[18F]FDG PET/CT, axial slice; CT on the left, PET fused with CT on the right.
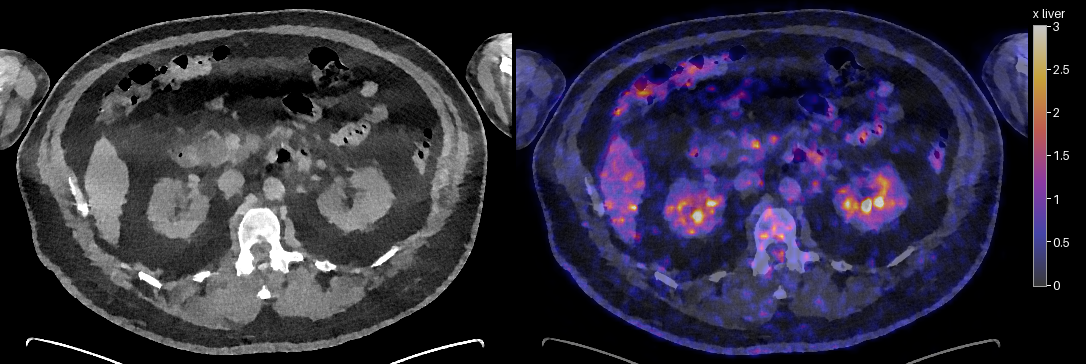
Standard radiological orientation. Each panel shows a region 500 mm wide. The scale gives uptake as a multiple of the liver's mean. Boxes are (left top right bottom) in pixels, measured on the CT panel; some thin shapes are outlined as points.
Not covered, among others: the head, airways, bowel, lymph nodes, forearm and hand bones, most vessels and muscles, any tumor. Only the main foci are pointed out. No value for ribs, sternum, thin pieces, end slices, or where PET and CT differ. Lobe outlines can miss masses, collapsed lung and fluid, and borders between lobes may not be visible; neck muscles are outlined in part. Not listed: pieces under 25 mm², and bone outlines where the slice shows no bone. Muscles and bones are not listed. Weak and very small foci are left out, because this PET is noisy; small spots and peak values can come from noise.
Abdomen.
Anatomy and uptake:
- Left kidney: (318 168 393 230); mean uptake 1.4 times the liver's
- Right kidney: (147 177 208 237); mean uptake 1.4 times the liver's
- Liver: (84 137 126 243); mean uptake on this slice 1.1 times the whole liver's mean
- Pancreas: (201 138 246 163); mean uptake 0.4 times the liver's
- Stomach: (212 100 220 107)
- Aorta: (262 178 284 199); mean uptake 0.9 times the liver's
- Inferior vena cava: (218 169 243 190); mean uptake 0.8 times the liver's
On PET there is increased uptake at (328 198 342 209), (344 198 355 213) and (357 177 371 208), in or next to the left kidney (highest among them: peak above 3 times the liver's mean, the top of the scale). On PET there is increased uptake at (161 202 170 210), (175 209 187 223) and (190 199 201 206), in or next to the right kidney (highest among them: peak above 3 times the liver's mean, the top of the scale).